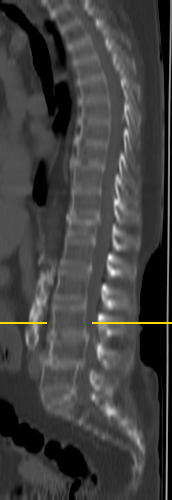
The yellow line on this side view shows where the following axial slice lies.
The slice is at L3.
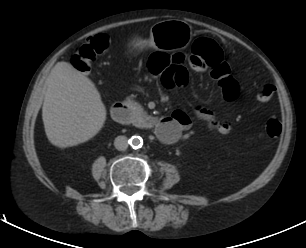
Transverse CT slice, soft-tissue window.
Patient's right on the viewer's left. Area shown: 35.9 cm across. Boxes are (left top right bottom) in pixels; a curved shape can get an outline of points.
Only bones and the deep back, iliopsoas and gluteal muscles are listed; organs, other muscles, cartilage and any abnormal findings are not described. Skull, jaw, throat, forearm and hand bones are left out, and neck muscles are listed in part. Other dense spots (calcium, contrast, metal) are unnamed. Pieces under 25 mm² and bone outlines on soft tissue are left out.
On this slice:
- L3: (108 157 150 226)
- Left paraspinal muscles: (137 201 185 229)
- Right paraspinal muscles: (79 204 129 229)
- Left psoas muscle: (161 164 177 189)
- Right psoas muscle: (93 158 105 186)